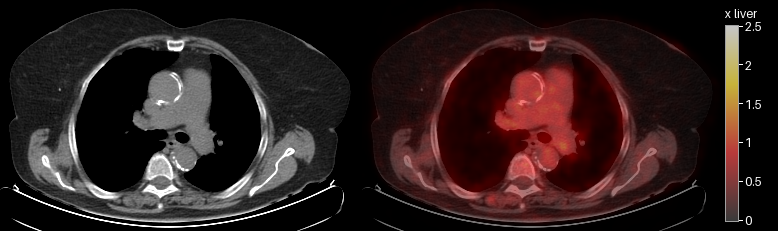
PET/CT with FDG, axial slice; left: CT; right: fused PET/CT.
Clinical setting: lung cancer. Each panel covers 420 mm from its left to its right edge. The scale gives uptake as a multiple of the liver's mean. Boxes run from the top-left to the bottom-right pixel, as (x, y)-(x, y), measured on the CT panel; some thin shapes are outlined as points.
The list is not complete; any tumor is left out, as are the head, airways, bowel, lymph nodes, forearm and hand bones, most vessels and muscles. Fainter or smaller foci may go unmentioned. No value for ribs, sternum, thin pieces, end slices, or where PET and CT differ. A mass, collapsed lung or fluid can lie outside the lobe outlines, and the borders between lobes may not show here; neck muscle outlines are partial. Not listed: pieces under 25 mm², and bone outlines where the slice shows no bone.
Chest.
Anatomy and uptake:
Lower lobe of the left lung: (186, 171)-(195, 184)
Lower lobe of the right lung: (83, 140)-(164, 190); about 0.3 x liver
Upper lobe of the left lung: (191, 54)-(259, 190); about 0.3 x liver
Upper lobe of the right lung: (77, 49)-(176, 165); about 0.2 x liver
Aorta: (150, 71)-(179, 101) and (174, 147)-(196, 170); about 0.8 x liver
Pulmonary artery: (145, 73)-(210, 151); about 0.9 x liver
Left paraspinal muscles: (165, 194)-(195, 206); about 0.3 x liver
Right paraspinal muscles: (127, 194)-(156, 207); about 0.5 x liver
Left scapula: (250, 148)-(293, 194)
Right scapula: (42, 156)-(73, 189)
Sternum: (167, 40)-(184, 51)
Vertebra: (147, 156)-(172, 179) and (144, 186)-(178, 196); about 0.8 x liver
Right ribs: (81, 63)-(103, 95) and (69, 124)-(77, 161) and (89, 185)-(116, 198)
Left ribs: (256, 94)-(265, 118) and (258, 136)-(266, 155) and (217, 176)-(249, 198)